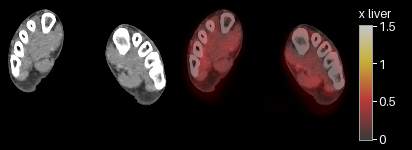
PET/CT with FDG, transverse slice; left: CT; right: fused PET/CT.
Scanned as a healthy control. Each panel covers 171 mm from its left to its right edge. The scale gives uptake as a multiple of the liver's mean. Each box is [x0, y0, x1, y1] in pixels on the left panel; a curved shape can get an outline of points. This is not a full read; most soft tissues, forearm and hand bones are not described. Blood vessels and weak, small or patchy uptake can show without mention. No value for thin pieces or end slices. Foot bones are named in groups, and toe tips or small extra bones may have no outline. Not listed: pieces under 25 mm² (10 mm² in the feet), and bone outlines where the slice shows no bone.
The slice passes through the ankles or feet.
Left metatarsal bones outline 119,28 130,34 138,33 157,54 164,79 160,88 155,86 135,47 124,54 119,53 113,41 113,34: mean uptake 0.1 times the liver's. Right metatarsal bones outline 30,20 35,23 35,28 27,33 28,40 23,47 18,75 15,76 12,72 11,56 20,32 27,28 and [41, 12, 55, 34]: mean uptake 0.1 times the liver's.